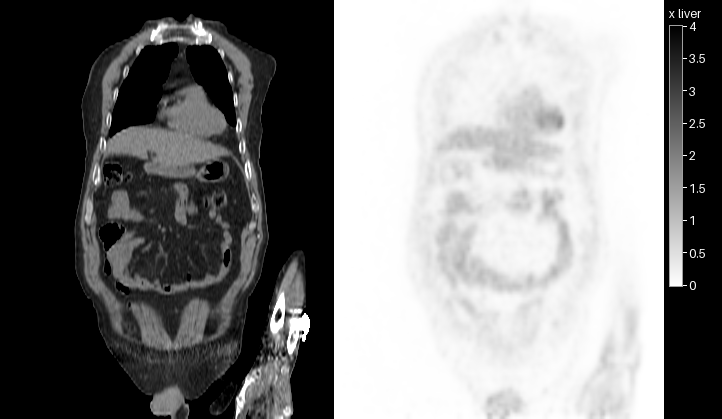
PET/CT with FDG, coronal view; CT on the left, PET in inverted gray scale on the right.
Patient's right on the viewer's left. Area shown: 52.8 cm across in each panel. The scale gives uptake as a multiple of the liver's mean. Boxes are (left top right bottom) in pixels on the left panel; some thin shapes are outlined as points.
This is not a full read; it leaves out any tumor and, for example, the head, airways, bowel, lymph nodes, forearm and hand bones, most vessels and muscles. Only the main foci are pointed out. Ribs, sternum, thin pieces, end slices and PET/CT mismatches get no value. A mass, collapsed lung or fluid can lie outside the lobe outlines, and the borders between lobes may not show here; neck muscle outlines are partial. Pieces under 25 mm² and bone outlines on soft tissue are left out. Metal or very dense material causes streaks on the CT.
The plane lies in the front part of the trunk.
| Structure | Location | Uptake |
|---|---|---|
| liver | (106 125 226 165) | mean uptake on this slice 0.9 times the whole liver's mean |
| right middle lobe | (109 91 160 133) | mean uptake 0.2 times the liver's |
| left upper lobe | (187 47 236 124) | mean uptake 0.2 times the liver's |
| right upper lobe | (120 44 177 93) | mean uptake 0.1 times the liver's |
| stomach | (144 159 228 183) | mean uptake 0.4 times the liver's |
| myocardium | (201 106 226 133) | - |
| left ventricle | (210 116 221 130) | - |
| right ventricle | (165 88 209 137) | mean uptake 0.7 times the liver's |
| left clavicle | (194 22 203 30) | - |
| sternum | (158 25 198 43) | - |
| right ribs | (136 47 140 52) and (123 69 128 77) and (114 91 117 99) and (106 116 110 124) and (100 138 105 149) and (93 166 99 174) | - |
| left ribs | (219 50 223 58) and (228 72 231 80) and (233 94 237 105) and (236 119 241 133) and (239 141 244 152) and (245 163 251 177) | - |